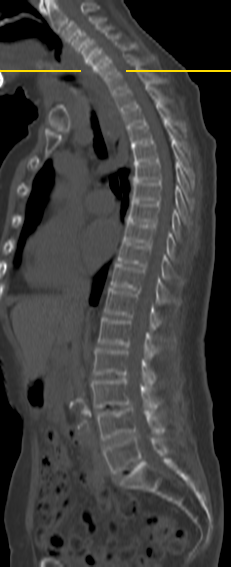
The yellow line on this side view shows where the following axial slice lies.
The line crosses the C7 vertebral body.
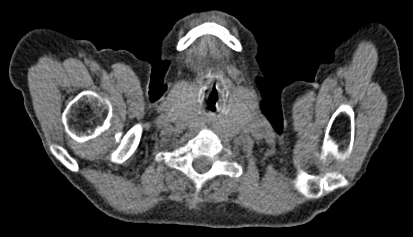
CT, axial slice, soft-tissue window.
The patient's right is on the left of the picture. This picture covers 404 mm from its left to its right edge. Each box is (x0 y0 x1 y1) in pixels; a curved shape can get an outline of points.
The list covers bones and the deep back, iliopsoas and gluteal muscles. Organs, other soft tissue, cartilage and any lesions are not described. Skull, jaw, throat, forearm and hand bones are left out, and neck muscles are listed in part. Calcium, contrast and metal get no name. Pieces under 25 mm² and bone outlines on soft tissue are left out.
The C7 vertebra is at (188 131 221 156). Part of T1: outline 187,154 193,155 190,165 197,174 206,174 216,161 236,163 241,173 238,176 214,174 197,190 192,177 180,168 165,164 167,158. Right 1st rib at (156 152 168 159). The left clavicle is at (293 171 320 192). Right clavicle: (108 124 142 163). Left humerus: (319 104 353 160). The right humerus is at (63 91 111 142). The left scapula is at (302 171 346 196). Right scapula: (52 146 77 171) and (106 133 123 155). The left deep back muscles are at (205 177 230 201). Right deep back muscles: (165 172 190 196).